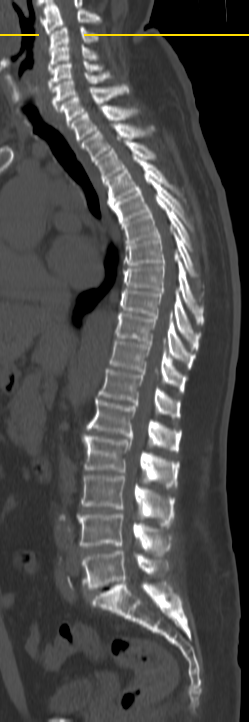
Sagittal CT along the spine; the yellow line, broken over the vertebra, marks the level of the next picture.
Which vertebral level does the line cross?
The slice is at C3.
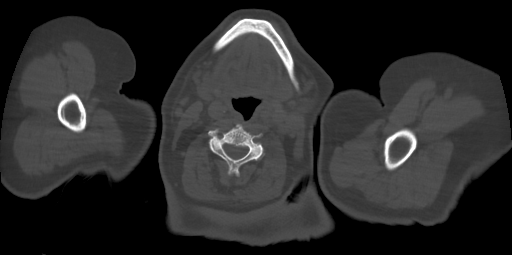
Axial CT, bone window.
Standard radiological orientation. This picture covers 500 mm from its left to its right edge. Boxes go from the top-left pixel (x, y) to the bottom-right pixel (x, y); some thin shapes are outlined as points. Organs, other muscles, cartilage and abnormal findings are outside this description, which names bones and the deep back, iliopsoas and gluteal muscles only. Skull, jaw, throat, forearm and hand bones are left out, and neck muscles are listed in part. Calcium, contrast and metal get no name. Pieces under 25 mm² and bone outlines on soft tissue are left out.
The C3 vertebra is at (209, 127) to (263, 174). The left humerus is at (384, 128) to (416, 170). Right humerus at (57, 92) to (86, 132).